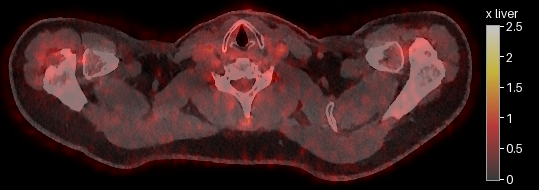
18F-FDG PET/CT, axial view; PET fused with CT.
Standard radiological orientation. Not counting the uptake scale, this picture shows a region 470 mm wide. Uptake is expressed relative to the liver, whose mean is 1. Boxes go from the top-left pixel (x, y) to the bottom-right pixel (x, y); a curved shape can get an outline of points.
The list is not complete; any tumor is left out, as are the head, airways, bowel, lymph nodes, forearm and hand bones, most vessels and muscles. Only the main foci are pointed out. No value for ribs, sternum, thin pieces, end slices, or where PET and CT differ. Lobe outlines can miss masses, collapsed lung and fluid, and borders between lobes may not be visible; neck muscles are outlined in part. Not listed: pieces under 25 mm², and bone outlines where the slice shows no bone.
Level of the middle cervical spine.
| Structure | Location | Uptake |
|---|---|---|
| left deep back muscles (part) | (253, 91) to (289, 125) | mean uptake 0.3 times the liver's |
| right deep back muscles (part) | (202, 94) to (238, 124) | mean uptake 0.3 times the liver's |
| left clavicle | (360, 44) to (404, 70) | mean uptake 0.3 times the liver's |
| right clavicle | (82, 50) to (122, 77) | mean uptake 0.3 times the liver's |
| left scapula | outline (418, 38) (425, 39) (433, 47) (445, 75) (407, 115) (393, 124) (378, 126) (380, 117) (398, 94) (417, 77) (411, 48) and (329, 105) to (339, 132) | mean uptake 0.4 times the liver's |
| right scapula | (42, 48) to (93, 115) | mean uptake 0.3 times the liver's |
| cervical vertebra | (211, 64) to (273, 110) | mean uptake 0.4 times the liver's |